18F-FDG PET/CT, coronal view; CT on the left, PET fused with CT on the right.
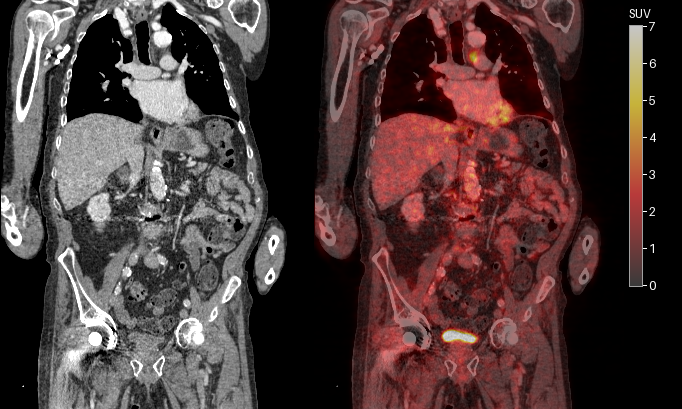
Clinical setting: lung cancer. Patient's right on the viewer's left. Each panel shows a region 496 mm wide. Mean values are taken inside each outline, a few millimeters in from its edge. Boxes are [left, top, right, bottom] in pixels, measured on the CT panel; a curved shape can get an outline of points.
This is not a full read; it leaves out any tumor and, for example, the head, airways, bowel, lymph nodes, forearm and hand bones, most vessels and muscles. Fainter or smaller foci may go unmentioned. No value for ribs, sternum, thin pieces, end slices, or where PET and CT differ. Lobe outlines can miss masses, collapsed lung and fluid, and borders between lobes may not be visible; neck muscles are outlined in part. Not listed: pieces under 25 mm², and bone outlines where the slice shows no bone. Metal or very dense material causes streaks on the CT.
The plane lies in the middle of the trunk.
| Structure | Location | Uptake |
|---|---|---|
| bladder | [128, 331, 163, 344] | peak above the display maximum of SUV 7 |
| right kidney | [86, 193, 111, 230] | mean SUV 2.0 |
| liver | [56, 113, 134, 209] | mean SUV 1.9 |
| lower lobe of the right lung | [67, 37, 142, 122] | mean SUV 0.5 |
| upper lobe of the left lung | [160, 4, 236, 118] | mean SUV 0.6 |
| upper lobe of the right lung | [84, 14, 131, 62] | mean SUV 0.5 |
| pancreas | [190, 163, 206, 173] | mean SUV 1.3 |
| stomach with its contents | [162, 126, 208, 156] | mean SUV 1.4 |
| heart muscle | [180, 103, 193, 120] | SUV up to 4.9 here |
| left atrium | [138, 79, 184, 118] | mean SUV 2.2 |
| aorta | [149, 161, 165, 198] and [153, 31, 170, 45] | mean SUV 2.2 |
| left common iliac artery | [157, 254, 167, 264] | - |
| left iliac artery | [183, 299, 189, 306] | - |
| right iliac artery | [121, 267, 130, 277] and [115, 282, 120, 294] | - |
| left common iliac vein | [145, 253, 158, 268] | mean SUV 1.6 |
| left external iliac vein | [179, 307, 187, 317] | - |
| right common iliac vein | [128, 253, 137, 264] | - |
| right iliac vein | [109, 293, 114, 304] | - |
| IVC | [124, 142, 142, 184] and [132, 125, 141, 137] | mean SUV 1.7 |
| portal or splenic vein | [187, 161, 195, 165] | - |
| pulmonary artery | [128, 66, 158, 78] and [160, 55, 175, 69] | mean SUV 1.4 |
| right gluteus medius | [54, 268, 67, 328] | mean SUV 1.0 |
| left gluteus minimus | [232, 292, 236, 297] | - |
| right gluteus minimus | [68, 284, 76, 326] | mean SUV 0.9 |
| left iliopsoas muscle | [190, 283, 225, 317] and [206, 318, 224, 362] | mean SUV 1.0 |
| right iliopsoas muscle | outline 124,245 127,245 127,251 120,274 111,288 106,307 102,309 82,287 77,277 77,267 90,279 96,288 99,288 112,256 | mean SUV 1.3 |
| left pelvic bone around the acetabulum | [176, 318, 201, 345] | mean SUV 1.0 |
| left iliac bone | [220, 275, 239, 302] and [207, 305, 217, 321] | mean SUV 1.5 |
| left pubis | [153, 356, 163, 375] | mean SUV 0.9 |
| right pelvic bone | outline 68,247 73,251 74,269 81,287 88,297 109,315 114,322 114,328 116,329 114,330 116,333 114,347 109,349 109,339 94,326 85,326 80,319 80,309 70,275 57,259 | mean SUV 1.1 |
| right pubis | [131, 359, 141, 375] | - |
| right clavicle | [62, 0, 76, 5] | - |
| left femur | [192, 331, 203, 344] | - |
| right femur | [88, 330, 101, 345] | mean SUV 0.3 |
| left humerus | [228, 0, 260, 32] | mean SUV 0.4 |
| right humerus | [16, 8, 53, 121] and [1, 195, 8, 207] | mean SUV 0.5 |
| left scapula | [207, 0, 222, 8] | - |
| right scapula | [51, 6, 73, 37] and [32, 0, 47, 7] | mean SUV 1.0 |
| vertebra | [132, 1, 141, 5] | - |
| right ribs | [123, 1, 127, 6] and [93, 10, 106, 19] and [77, 33, 84, 41] and [71, 54, 76, 63] and [67, 69, 71, 78] and [63, 83, 69, 91] and [61, 96, 66, 105] and [61, 114, 66, 124] and [56, 136, 60, 147] and [51, 167, 55, 177] and [54, 198, 59, 209] | - |
| left ribs | [176, 10, 190, 18] and [199, 25, 205, 32] and [212, 44, 217, 52] and [218, 62, 224, 71] and [223, 79, 228, 88] and [229, 97, 235, 107] and [238, 121, 244, 132] and [247, 146, 252, 157] and [248, 173, 252, 182] | - |
A focus of increased uptake lies in the chest, left of the midline, next to the pulmonary artery, at [154, 50, 163, 60]; SUV up to 5.8 here.